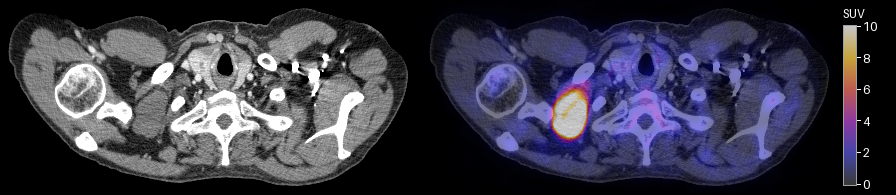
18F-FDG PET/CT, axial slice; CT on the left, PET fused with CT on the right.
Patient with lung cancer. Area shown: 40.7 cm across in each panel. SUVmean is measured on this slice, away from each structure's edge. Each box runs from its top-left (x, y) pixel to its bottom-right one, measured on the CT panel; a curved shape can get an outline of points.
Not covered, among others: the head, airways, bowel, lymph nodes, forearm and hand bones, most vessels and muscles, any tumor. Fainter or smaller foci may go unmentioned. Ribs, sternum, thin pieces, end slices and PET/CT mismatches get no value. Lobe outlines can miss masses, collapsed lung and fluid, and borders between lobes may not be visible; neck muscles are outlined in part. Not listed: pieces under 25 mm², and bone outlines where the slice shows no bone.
The slice passes through the thoracic inlet.
Left thyroid lobe at (235, 60) to (250, 86). Right thyroid lobe: (201, 57) to (213, 87). The left deep back muscles are at (233, 134) to (259, 162), SUVmean about 1.0. Right deep back muscles, (188, 134) to (218, 161), SUVmean about 1.0. Left clavicle: (258, 54) to (276, 70). The right clavicle is at (152, 63) to (172, 84). Right humerus (55, 64) to (105, 118): SUVmean about 1.0. The left scapula is at outline (352, 91) (357, 91) (363, 98) (348, 113) (343, 147) (349, 154) (341, 158) (333, 134) (314, 136) (335, 120) (343, 97), SUVmean about 1.6. The right scapula is at (96, 101) to (131, 122) and (75, 132) to (96, 150), SUVmean about 1.5. Vertebrae (parts of two levels) (216, 91) to (232, 96) and outline (233, 101) (238, 106) (239, 116) (255, 122) (258, 127) (245, 128) (233, 135) (227, 146) (229, 164) (223, 165) (219, 138) (210, 131) (191, 134) (188, 129) (194, 123) (202, 122) (213, 106) (230, 105): SUVmean about 2.3. Right ribs: (171, 97) to (184, 110) and (171, 102) to (205, 131). The left ribs are at (271, 88) to (284, 99) and outline (243, 102) (271, 117) (290, 118) (292, 124) (281, 130) (274, 128) (270, 120) (266, 123) (255, 115) (245, 114) (241, 108).
An area of increased uptake lies in the lower neck, right of the midline, next to the right clavicle and the right scapula, covering (128, 79) to (169, 143); peak over SUV 10, where the scale ends. There is a focus of increased uptake in the lower neck, near the midline, next to the spine (peak SUV 3.1 in this picture), at (219, 94) to (232, 105). Focal uptake in the lower neck, near the midline, next to the spine, at (221, 85) to (229, 91): peak SUV 2.8 in this picture. At the edge of a vertebra, degenerative change or muscle can take up FDG; infection, inflammation or a tumor can look the same.